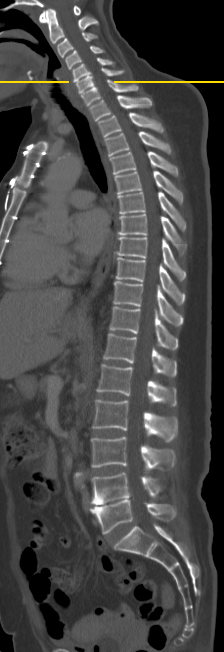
The yellow line on this side view shows where the following axial slice lies.
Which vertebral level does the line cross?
The line runs through the body of C6.
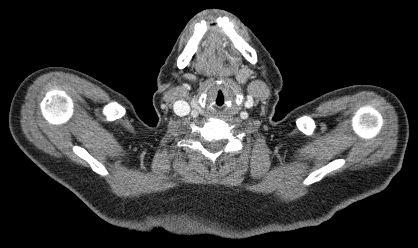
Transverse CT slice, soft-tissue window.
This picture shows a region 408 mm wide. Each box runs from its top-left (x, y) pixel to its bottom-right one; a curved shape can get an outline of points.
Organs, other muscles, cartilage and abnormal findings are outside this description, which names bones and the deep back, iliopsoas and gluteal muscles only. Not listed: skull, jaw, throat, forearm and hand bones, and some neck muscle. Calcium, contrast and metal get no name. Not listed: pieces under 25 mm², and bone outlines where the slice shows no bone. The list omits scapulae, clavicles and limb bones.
On this slice:
- C6 vertebra: (192, 121) to (234, 138) and (226, 147) to (237, 151) and (237, 133) to (244, 138)
- Part of C7: (178, 139) to (221, 161) and (226, 139) to (241, 149)
- Left deep back muscles (part): (218, 153) to (245, 181)
- Right deep back muscles (part): (177, 155) to (205, 180)